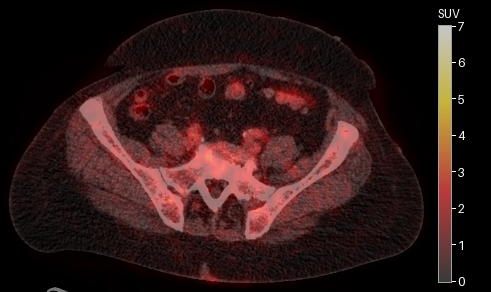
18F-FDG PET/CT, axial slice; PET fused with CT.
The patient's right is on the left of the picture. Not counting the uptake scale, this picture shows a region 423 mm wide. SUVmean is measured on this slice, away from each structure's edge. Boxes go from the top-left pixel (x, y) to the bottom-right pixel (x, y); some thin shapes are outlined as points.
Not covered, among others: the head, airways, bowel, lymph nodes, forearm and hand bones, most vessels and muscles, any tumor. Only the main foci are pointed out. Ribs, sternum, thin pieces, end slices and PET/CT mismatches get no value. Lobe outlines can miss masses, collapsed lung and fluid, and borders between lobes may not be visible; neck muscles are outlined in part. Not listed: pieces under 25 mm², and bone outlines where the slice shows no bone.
Pelvis.
Structures:
- Left iliac artery: (245, 128) to (262, 138)
- Right iliac artery: (188, 126) to (197, 136)
- Left iliac vein: (245, 137) to (260, 152)
- Right iliac vein: (185, 136) to (196, 148)
- Left paraspinal muscles: (220, 206) to (240, 239); mean SUV 0.8
- Right paraspinal muscles: (186, 203) to (208, 235); mean SUV 0.8
- Left gluteus maximus: (272, 217) to (317, 239); mean SUV 0.8
- Right gluteus maximus: outline (89, 188) (99, 189) (142, 209) (157, 220) (159, 230) (149, 232) (106, 212) (86, 196); mean SUV 0.7
- Left gluteus medius: outline (358, 149) (367, 157) (367, 173) (350, 198) (291, 221) (280, 221) (281, 213) (303, 191) (339, 171); mean SUV 0.9
- Right gluteus medius: (66, 133) to (150, 205); mean SUV 0.9
- Left iliacus muscle: outline (328, 125) (334, 128) (334, 141) (322, 159) (299, 178) (290, 181) (281, 178) (286, 169) (318, 148); mean SUV 1.1
- Left psoas muscle: (263, 136) to (296, 167); mean SUV 1.0
- Right iliopsoas muscle: (111, 122) to (184, 165); mean SUV 1.0
- Left iliac bone: outline (340, 120) (354, 126) (357, 131) (344, 159) (333, 170) (292, 196) (264, 233) (256, 238) (246, 238) (249, 211) (264, 205) (281, 186) (291, 185) (307, 176) (334, 145); mean SUV 1.8
- Right iliac bone: outline (95, 97) (100, 100) (108, 124) (125, 152) (140, 165) (160, 168) (165, 187) (179, 197) (184, 217) (182, 230) (163, 221) (140, 180) (95, 135) (80, 110) (86, 100); mean SUV 1.7
- Sacrum: (161, 146) to (274, 212); mean SUV 1.8